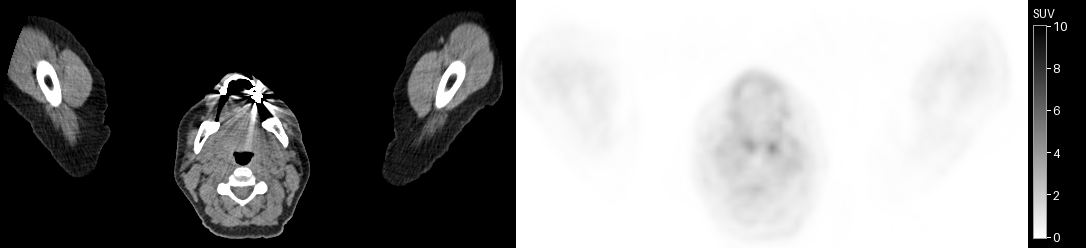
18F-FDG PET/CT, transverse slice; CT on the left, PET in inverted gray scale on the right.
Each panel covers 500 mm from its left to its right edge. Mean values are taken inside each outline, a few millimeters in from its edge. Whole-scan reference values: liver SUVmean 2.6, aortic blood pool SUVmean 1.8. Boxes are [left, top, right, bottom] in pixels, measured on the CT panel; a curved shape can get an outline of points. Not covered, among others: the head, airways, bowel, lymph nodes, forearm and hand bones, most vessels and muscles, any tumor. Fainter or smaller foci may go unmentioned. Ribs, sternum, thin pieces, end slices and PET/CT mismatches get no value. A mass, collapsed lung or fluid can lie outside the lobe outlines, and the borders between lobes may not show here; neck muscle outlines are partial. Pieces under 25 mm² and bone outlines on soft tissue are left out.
Level of the middle cervical spine.
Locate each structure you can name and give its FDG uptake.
[{"structure": "left humerus", "location": "[436, 60, 465, 107]", "uptake": "SUVmean 0.9"}, {"structure": "right humerus", "location": "[37, 60, 61, 106]", "uptake": "SUVmean 0.9"}, {"structure": "cervical vertebrae (parts of two levels)", "location": "[234, 167, 251, 176] and outline 231,176 237,182 248,182 252,176 254,177 253,184 228,185 228,189 237,199 247,199 254,192 255,185 260,182 263,182 267,189 265,192 255,193 243,204 238,203 228,193 218,192 218,185 228,185"}]
There is a focus of increased uptake at the level of the middle of the neck, left of the midline, in front of the spine (peak SUV 4.3 in this picture), at [253, 144, 259, 151].